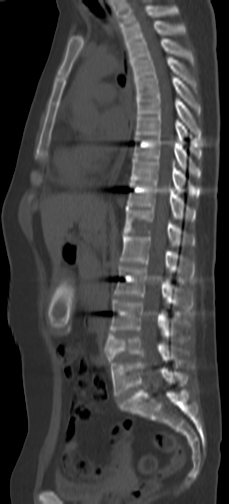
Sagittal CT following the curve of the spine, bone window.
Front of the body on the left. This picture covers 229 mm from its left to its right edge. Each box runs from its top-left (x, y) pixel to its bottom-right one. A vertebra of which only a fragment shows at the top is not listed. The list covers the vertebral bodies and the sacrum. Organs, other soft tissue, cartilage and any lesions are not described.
Vertebral levels from the top down:
- T1: (112, 0) to (125, 11) (only partly shown)
- T2: (118, 15) to (131, 23)
- T3: (123, 27) to (139, 42)
- T4: (129, 42) to (147, 58)
- T5: (134, 60) to (153, 77)
- T6: (136, 78) to (158, 95)
- T7: (137, 99) to (159, 113)
- T8: (136, 117) to (159, 134)
- T9: (134, 138) to (159, 158)
- T10: (132, 162) to (158, 180)
- T11: (129, 185) to (156, 206)
- T12: (126, 210) to (152, 230)
- L1: (121, 237) to (149, 260)
- L2: (117, 267) to (145, 293)
- L3: (112, 300) to (142, 329)
- L4: (105, 337) to (139, 355)
- L5: (111, 363) to (142, 392)
- Sacrum and coccyx: (118, 390) to (205, 485)